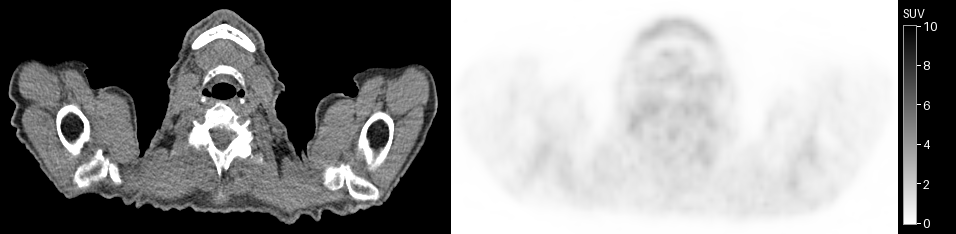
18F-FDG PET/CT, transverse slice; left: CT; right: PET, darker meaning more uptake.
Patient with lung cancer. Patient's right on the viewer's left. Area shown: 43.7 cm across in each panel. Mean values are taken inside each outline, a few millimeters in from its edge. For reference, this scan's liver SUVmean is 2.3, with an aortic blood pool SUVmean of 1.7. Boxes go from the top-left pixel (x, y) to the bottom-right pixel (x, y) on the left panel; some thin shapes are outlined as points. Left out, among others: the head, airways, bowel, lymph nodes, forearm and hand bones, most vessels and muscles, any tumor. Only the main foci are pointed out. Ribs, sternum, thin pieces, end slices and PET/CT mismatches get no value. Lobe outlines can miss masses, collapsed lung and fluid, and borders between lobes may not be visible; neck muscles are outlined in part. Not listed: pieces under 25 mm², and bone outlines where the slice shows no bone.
Level of the lower cervical spine.
[{"structure": "left deep back muscles (part)", "location": "(229, 160) to (255, 191)", "uptake": "SUVmean 1.2"}, {"structure": "right deep back muscles (part)", "location": "(183, 152) to (213, 185)", "uptake": "SUVmean 1.2"}, {"structure": "left clavicle", "location": "(323, 166) to (344, 188)", "uptake": "SUVmean 1.4"}, {"structure": "right clavicle", "location": "(108, 164) to (120, 182)"}, {"structure": "left humerus", "location": "(350, 112) to (393, 173)", "uptake": "SUVmean 0.6"}, {"structure": "right humerus", "location": "(56, 104) to (90, 156)", "uptake": "SUVmean 0.5"}, {"structure": "left scapula", "location": "(343, 162) to (377, 200)", "uptake": "SUVmean 0.9"}, {"structure": "right scapula", "location": "(74, 151) to (108, 187)", "uptake": "SUVmean 1.2"}, {"structure": "vertebrae (parts of four levels)", "location": "(208, 101) to (230, 116) and (192, 112) to (248, 134) and outline (245, 129) (251, 135) (248, 141) (250, 153) (247, 156) (236, 154) (219, 174) (216, 161) (208, 150) (209, 144) (189, 142) (192, 132) (202, 132) (221, 152) (239, 136) (237, 132) and (254, 155) to (261, 162)", "uptake": "SUVmean 1.6"}]